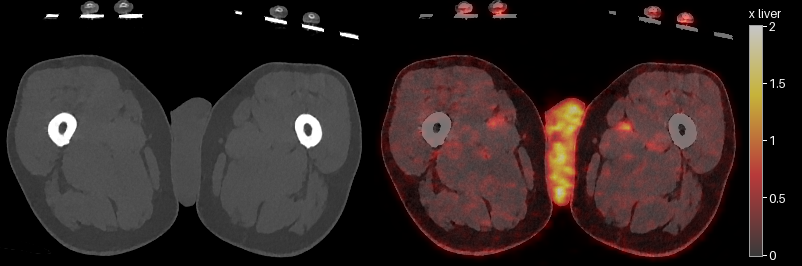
PET/CT with FDG, axial slice (bone window); CT on the left, PET fused with CT on the right.
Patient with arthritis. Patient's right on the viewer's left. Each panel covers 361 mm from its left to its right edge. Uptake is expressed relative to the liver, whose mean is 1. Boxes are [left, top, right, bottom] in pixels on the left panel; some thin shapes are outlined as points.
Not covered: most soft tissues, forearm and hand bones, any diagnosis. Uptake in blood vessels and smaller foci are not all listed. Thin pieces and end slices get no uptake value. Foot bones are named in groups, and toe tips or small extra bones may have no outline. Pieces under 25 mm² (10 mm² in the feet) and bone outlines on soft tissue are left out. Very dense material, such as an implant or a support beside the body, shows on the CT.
Thighs.
Outlined structures:
- Left femur: [294, 112, 322, 146]; mean uptake 0.1 times the liver's
- Right femur: [47, 111, 77, 146]; mean uptake 0.1 times the liver's
Increased uptake between the thighs covers [172, 100, 210, 204] (peak uptake 1.9 times the liver's mean).